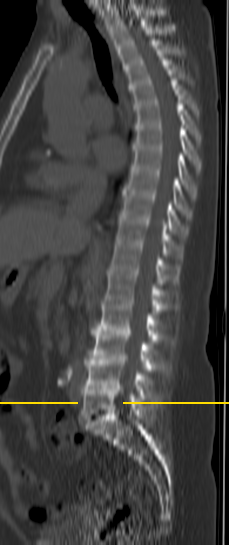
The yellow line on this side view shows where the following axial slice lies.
The line crosses the L5 vertebral body.
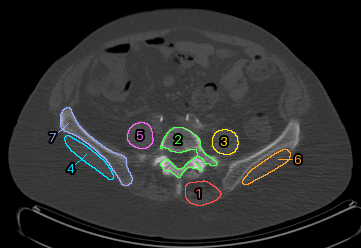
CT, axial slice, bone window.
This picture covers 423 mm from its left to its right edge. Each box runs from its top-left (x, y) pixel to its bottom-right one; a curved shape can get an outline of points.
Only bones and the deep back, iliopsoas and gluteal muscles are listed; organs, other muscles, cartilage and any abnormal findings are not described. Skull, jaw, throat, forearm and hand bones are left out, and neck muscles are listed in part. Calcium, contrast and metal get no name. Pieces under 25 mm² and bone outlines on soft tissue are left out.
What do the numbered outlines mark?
1: left deep back muscles
2: L5 vertebra
3: left psoas
4: right gluteus medius
5: right psoas
6: left gluteus medius
7: right ilium
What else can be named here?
Part of L4: (187, 171) to (197, 178) and (176, 183) to (180, 193) and (163, 171) to (171, 174)
Left ilium: outline (291, 120) (298, 122) (297, 144) (292, 149) (284, 148) (263, 158) (233, 188) (225, 188) (223, 180) (230, 165) (274, 142)
Sacrum: (138, 154) to (145, 160)
Right deep back muscles: (134, 170) to (173, 200)